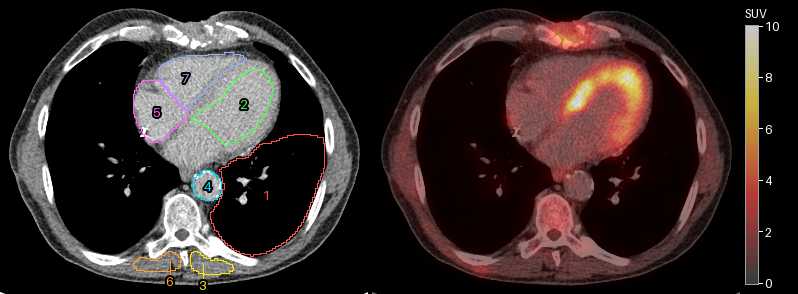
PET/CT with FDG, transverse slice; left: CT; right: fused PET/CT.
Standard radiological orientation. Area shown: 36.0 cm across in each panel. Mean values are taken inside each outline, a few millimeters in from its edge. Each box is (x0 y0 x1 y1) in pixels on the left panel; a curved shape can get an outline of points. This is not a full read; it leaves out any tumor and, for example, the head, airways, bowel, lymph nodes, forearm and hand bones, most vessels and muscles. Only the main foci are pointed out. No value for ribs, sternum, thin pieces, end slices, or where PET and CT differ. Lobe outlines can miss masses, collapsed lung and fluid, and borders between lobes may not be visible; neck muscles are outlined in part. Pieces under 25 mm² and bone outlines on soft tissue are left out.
Chest.
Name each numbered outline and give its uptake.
1: left lower lobe, SUVmean 0.4
2: left ventricle, SUVmean 3.5
3: left deep back muscles, SUVmean 1.1
4: aorta, SUVmean 1.3
5: right atrium, SUVmean 1.6
6: right deep back muscles, SUVmean 1.1
7: right ventricle, SUVmean 1.6
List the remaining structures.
Right lower lobe: (45 123 180 253); SUVmean 0.4
Right middle lobe: (47 41 144 137); SUVmean 0.4
Left upper lobe: (256 43 323 142); SUVmean 0.4
Myocardium: outline 248,60 264,61 274,67 280,75 283,93 277,116 267,133 250,148 230,153 225,146 250,134 267,113 273,83 264,70 247,69 230,83 220,99 199,109 192,117 190,107 224,72; SUVmean 5.1
Left atrium: (165 123 224 165); SUVmean 1.5
Vertebrae (parts of two levels): (150 195 213 257) and (181 251 187 263); SUVmean 2.4
Right ribs: (64 42 93 71) and (39 106 47 137) and (44 167 52 202) and (85 252 126 263)
Left ribs: (291 57 315 86) and (325 120 332 153) and (304 183 324 233) and (202 225 207 233) and outline 209,235 219,239 228,249 242,257 255,260 248,265 217,254 207,238
Focal uptake in the chest, left of the midline, at (175 23 221 45): peak SUV 5.7 in this picture.